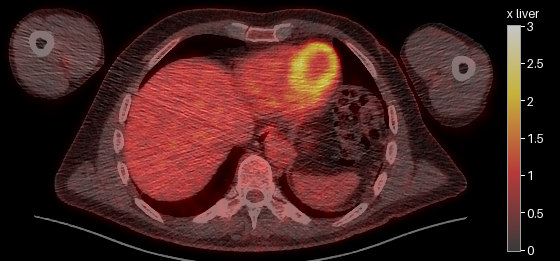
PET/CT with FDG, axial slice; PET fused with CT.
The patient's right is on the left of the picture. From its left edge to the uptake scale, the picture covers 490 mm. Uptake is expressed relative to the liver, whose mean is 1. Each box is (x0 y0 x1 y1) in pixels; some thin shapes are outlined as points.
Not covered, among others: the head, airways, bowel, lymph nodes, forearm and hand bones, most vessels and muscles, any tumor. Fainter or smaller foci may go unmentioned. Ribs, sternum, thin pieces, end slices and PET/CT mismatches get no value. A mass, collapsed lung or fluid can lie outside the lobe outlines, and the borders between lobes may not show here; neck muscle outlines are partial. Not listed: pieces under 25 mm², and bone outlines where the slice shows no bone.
Level of the lung bases and upper abdomen.
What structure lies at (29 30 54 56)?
Right humerus, mean uptake 0.1 times the liver's.
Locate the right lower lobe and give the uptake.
Outline 233,147 243,152 236,160 229,186 220,199 204,211 173,217 156,211 142,197 143,192 154,200 177,201 200,192; mean uptake 0.4 times the liver's.
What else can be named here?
Left upper lobe: outline 334,40 341,41 364,64 378,94 368,90 361,77 345,74
Left ribs: (347 42 375 77) and (389 105 397 132) and (386 142 395 163) and (375 173 386 194) and (274 189 280 197) and (281 201 309 223) and (333 204 366 226)
Spleen: (294 173 358 206); mean uptake 0.7 times the liver's
Myocardium: (283 44 339 121); mean uptake 1.5 times the liver's
Right middle lobe: outline 205,34 235,38 243,43 201,56 171,60 142,83 148,72 176,44; mean uptake 0.1 times the liver's
Vertebrae (parts of two levels): (223 155 285 218) and (249 209 260 228); mean uptake 0.7 times the liver's
Left ventricle: (304 52 331 95); mean uptake 1.3 times the liver's
Liver: (125 60 246 199); here 1.0 times the whole liver's mean
Inferior vena cava: (227 123 252 145); mean uptake 0.8 times the liver's
Aorta: (265 140 293 166); mean uptake 0.8 times the liver's
Left humerus: (452 55 475 80); mean uptake 0.1 times the liver's
Right ventricle: (235 45 311 107); mean uptake 1.1 times the liver's
Right deep back muscles: (204 212 249 234); mean uptake 0.3 times the liver's
Left deep back muscles: (258 212 306 237); mean uptake 0.3 times the liver's
Right ribs: (150 39 178 66) and (119 95 129 121) and (113 130 123 152) and (118 164 128 183) and (230 190 235 196) and (135 199 163 221) and outline 223,199 229,199 229,201 220,214 216,214 202,222 193,220
Left lower lobe: outline 282,177 286,177 290,189 308,206 328,212 349,211 336,217 308,215 285,195 279,182 and (345 75 364 85) and (382 101 388 123)
Sternum: (245 27 278 41)